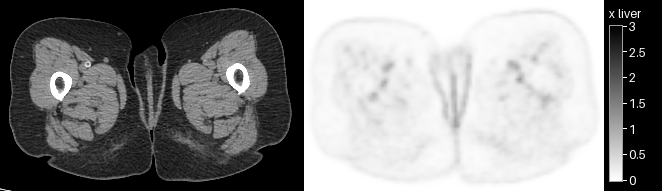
18F-FDG PET/CT, axial slice; left: CT; right: PET, darker meaning more uptake.
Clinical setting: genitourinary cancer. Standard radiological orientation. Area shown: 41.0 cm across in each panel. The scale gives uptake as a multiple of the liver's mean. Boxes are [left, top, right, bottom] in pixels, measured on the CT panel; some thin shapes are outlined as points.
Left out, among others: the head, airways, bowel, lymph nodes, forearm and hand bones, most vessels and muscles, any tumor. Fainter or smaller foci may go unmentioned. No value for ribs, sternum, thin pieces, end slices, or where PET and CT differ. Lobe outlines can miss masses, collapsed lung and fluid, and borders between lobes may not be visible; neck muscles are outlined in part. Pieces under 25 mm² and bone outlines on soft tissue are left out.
Level of the upper thighs, below the pelvic bones.
[{"structure": "left gluteus maximus", "location": "[230, 113, 254, 149]", "uptake": "mean uptake 0.2 times the liver's"}, {"structure": "right gluteus maximus", "location": "[49, 123, 74, 149]", "uptake": "mean uptake 0.2 times the liver's"}, {"structure": "left femur", "location": "[226, 63, 249, 92]", "uptake": "mean uptake 0.1 times the liver's"}, {"structure": "right femur", "location": "[50, 71, 71, 100]", "uptake": "mean uptake 0.2 times the liver's"}]